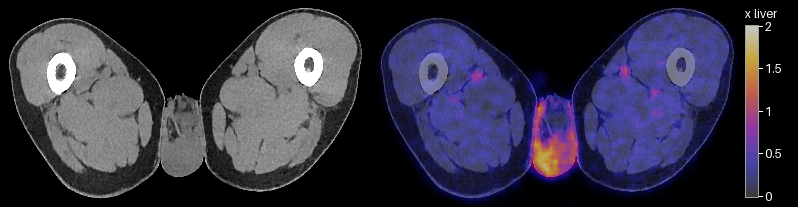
18F-FDG PET/CT, transverse slice; left: CT; right: fused PET/CT.
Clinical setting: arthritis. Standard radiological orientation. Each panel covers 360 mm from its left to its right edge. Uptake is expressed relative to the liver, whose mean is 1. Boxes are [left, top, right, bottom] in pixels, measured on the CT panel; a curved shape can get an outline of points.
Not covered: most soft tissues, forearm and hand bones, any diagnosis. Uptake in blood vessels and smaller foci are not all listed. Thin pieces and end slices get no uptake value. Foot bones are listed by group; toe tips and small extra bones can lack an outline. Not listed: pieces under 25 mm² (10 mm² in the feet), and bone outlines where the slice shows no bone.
Thighs.
| Structure | Location | Uptake |
|---|---|---|
| left femur | [295, 45, 323, 86] | mean uptake 0.1 times the liver's |
| right femur | [46, 51, 76, 93] | mean uptake 0.2 times the liver's |
An area of increased uptake lies between the thighs, covering [158, 102, 205, 177]; peak uptake 1.9 times the liver's mean.